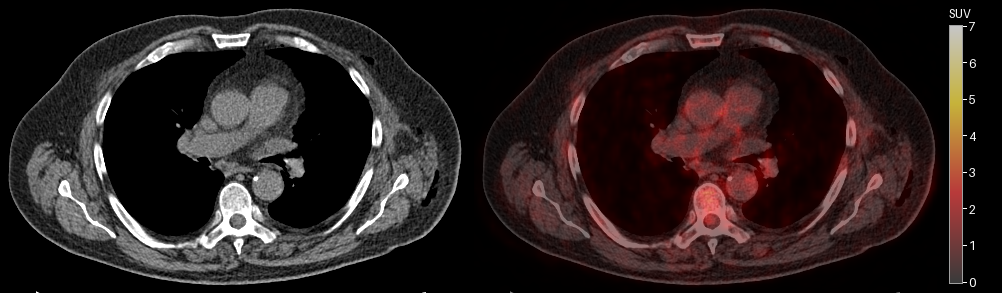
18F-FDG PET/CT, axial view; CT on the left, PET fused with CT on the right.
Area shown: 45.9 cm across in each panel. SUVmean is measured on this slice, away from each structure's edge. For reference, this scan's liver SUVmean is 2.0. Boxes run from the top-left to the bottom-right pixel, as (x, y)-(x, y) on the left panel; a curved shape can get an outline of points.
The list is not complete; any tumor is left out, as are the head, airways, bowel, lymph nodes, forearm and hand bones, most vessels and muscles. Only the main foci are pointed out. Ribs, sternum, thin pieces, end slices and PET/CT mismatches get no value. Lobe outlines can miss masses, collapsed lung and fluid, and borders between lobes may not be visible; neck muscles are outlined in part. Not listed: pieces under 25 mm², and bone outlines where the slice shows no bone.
The slice passes through the chest.
On this slice:
- Lower lobe of the left lung: (269, 168)-(357, 227); mean SUV 0.4, well below the liver
- Lower lobe of the right lung: (127, 163)-(223, 235); mean SUV 0.5, well below the liver
- Upper lobe of the left lung: (270, 48)-(371, 176); mean SUV 0.4, well below the liver
- Upper lobe of the right lung: (104, 51)-(243, 208); mean SUV 0.4, well below the liver
- Aorta: (210, 91)-(248, 127) and (252, 169)-(283, 201); mean SUV 1.3, below the liver
- Pulmonary artery: outline (263, 85) (274, 85) (285, 92) (285, 104) (271, 124) (255, 131) (242, 145) (228, 153) (209, 156) (190, 148) (190, 142) (196, 137) (243, 128) (249, 121) (250, 95) (253, 89) and (295, 166)-(303, 176); mean SUV 1.1, below the liver
- Left paraspinal muscles: (244, 239)-(288, 259); mean SUV 0.6
- Right paraspinal muscles: (190, 240)-(232, 264); mean SUV 0.7
- Left scapula: outline (402, 174) (407, 177) (405, 186) (394, 191) (386, 200) (381, 214) (358, 232) (359, 228) (378, 214) (384, 194) (391, 191) (395, 181)
- Right scapula: outline (62, 181) (68, 183) (71, 195) (84, 205) (88, 215) (111, 231) (113, 236) (103, 228) (93, 224) (77, 202) (59, 192) (58, 189)
- Sternum: (212, 32)-(249, 47)
- Vertebrae (parts of two levels): outline (230, 183) (238, 183) (248, 191) (251, 218) (272, 232) (274, 238) (271, 241) (264, 242) (252, 233) (227, 233) (212, 247) (203, 244) (210, 232) (223, 222) (219, 195) and (233, 239)-(243, 253); mean SUV 2.1
- Right ribs: (136, 52)-(158, 68) and (96, 95)-(109, 124) and (95, 146)-(105, 179) and outline (112, 199) (117, 200) (147, 236) (156, 242) (175, 247) (152, 247) (133, 235) (113, 208) and (209, 211)-(220, 227) and (178, 230)-(206, 247)
- Left ribs: (296, 38)-(319, 51) and (350, 69)-(368, 94) and (372, 120)-(380, 145) and outline (370, 171) (368, 184) (357, 204) (339, 225) (326, 233) (346, 215) (350, 199) (364, 175) and (255, 210)-(270, 225)